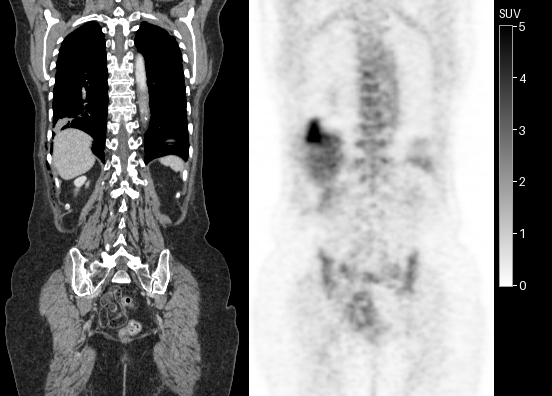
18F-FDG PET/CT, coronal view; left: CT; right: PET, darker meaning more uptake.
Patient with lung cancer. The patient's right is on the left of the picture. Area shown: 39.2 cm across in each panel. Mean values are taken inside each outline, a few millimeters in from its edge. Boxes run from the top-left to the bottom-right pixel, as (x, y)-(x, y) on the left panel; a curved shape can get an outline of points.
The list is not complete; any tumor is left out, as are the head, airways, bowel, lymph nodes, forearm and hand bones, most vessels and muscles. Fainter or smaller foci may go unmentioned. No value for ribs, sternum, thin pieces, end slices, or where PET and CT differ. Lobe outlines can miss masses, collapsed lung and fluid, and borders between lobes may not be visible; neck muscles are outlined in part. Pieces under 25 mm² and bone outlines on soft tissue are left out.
The plane lies in the back part of the trunk.
| Structure | Location | Uptake |
|---|---|---|
| right kidney | (74, 176)-(85, 186) | - |
| liver | (53, 128)-(94, 179) | mean SUV 2.8 away from the focus |
| lower lobe of the left lung | (140, 52)-(187, 162) | mean SUV 0.5 |
| lower lobe of the right lung | (53, 53)-(107, 161) | mean SUV 0.5 |
| upper lobe of the left lung | (134, 22)-(180, 61) | mean SUV 0.5 |
| upper lobe of the right lung | (56, 22)-(104, 65) | mean SUV 0.5 |
| spleen | (159, 156)-(182, 170) | mean SUV 2.0 |
| aorta | (135, 55)-(146, 91) and (140, 96)-(146, 112) | - |
| left paraspinal muscles | (126, 186)-(162, 254) and (122, 0)-(137, 14) | mean SUV 0.7 |
| right paraspinal muscles | (79, 194)-(118, 256) and (98, 0)-(114, 15) | mean SUV 0.8 |
| left gluteus maximus | (154, 263)-(198, 393) | mean SUV 0.6 |
| right gluteus maximus | (42, 269)-(93, 395) | mean SUV 0.6 |
| right gluteus medius | (63, 255)-(71, 280) | mean SUV 0.7 |
| left iliac bone | (152, 249)-(168, 293) | mean SUV 2.2 |
| right iliac bone | (70, 248)-(89, 295) | mean SUV 2.0 |
| sacrum | (86, 260)-(116, 292) and (127, 261)-(152, 291) and (112, 272)-(130, 282) | mean SUV 1.6 |
| left scapula | outline (190, 7) (193, 8) (190, 25) (195, 46) (195, 76) (192, 83) (190, 81) (193, 65) (191, 32) (183, 21) (178, 20) (179, 17) (188, 13) | - |
| right scapula | outline (45, 9) (48, 10) (51, 16) (57, 19) (50, 26) (45, 37) (44, 67) (48, 75) (47, 78) (45, 78) (43, 73) (43, 41) (47, 28) | mean SUV 0.9 |
| vertebrae (parts of 17 levels) | (114, 6)-(122, 15) and (130, 12)-(138, 20) and (100, 14)-(128, 27) and (122, 27)-(130, 35) and (108, 28)-(114, 35) and (124, 37)-(127, 48) and (111, 38)-(114, 48) and (110, 55)-(116, 66) and (122, 55)-(128, 66) and (110, 68)-(130, 80) and (110, 81)-(130, 93) and (110, 96)-(132, 106) and (111, 109)-(130, 120) and (111, 122)-(118, 132) and (127, 122)-(132, 131) and (128, 137)-(134, 149) and (111, 139)-(116, 149) and (126, 152)-(137, 177) and (111, 154)-(120, 174) and (133, 171)-(146, 183) and (109, 173)-(116, 185) and (115, 181)-(133, 196) and (110, 191)-(114, 196) and (134, 192)-(138, 196) and (119, 199)-(125, 211) and (119, 218)-(124, 228) and (115, 234)-(125, 243) and outline (121, 246) (129, 255) (132, 255) (135, 259) (138, 259) (137, 262) (131, 261) (131, 259) (125, 254) (117, 254) (113, 260) (108, 260) (106, 258) (104, 253) (107, 255) (114, 255) | mean SUV 2.3 |
| right ribs | outline (94, 13) (99, 15) (99, 20) (97, 20) (96, 18) (92, 18) (90, 20) (89, 18) (88, 20) (82, 20) (74, 24) (81, 17) (85, 17) and (102, 28)-(106, 31) and (57, 37)-(62, 42) and (106, 39)-(110, 46) and (54, 49)-(57, 53) and (107, 52)-(110, 60) and (51, 61)-(55, 67) and (108, 64)-(110, 71) and (49, 77)-(53, 85) and (108, 79)-(109, 84) and (49, 92)-(52, 98) and (108, 106)-(110, 112) and (49, 109)-(52, 120) and (108, 122)-(110, 128) and (48, 130)-(50, 140) and (106, 139)-(109, 147) and (47, 154)-(50, 162) and (104, 161)-(109, 169) and (56, 177)-(58, 185) and (66, 203)-(69, 207) | - |
| left ribs | (145, 15)-(151, 16) and (131, 25)-(137, 30) and (173, 30)-(179, 36) and (128, 39)-(132, 46) and (178, 42)-(184, 48) and (128, 51)-(132, 59) and (182, 53)-(186, 61) and (130, 63)-(132, 71) and (185, 69)-(188, 76) and (185, 86)-(188, 95) and (186, 102)-(189, 113) and (133, 105)-(135, 112) and (133, 121)-(137, 127) and (188, 124)-(191, 133) and (136, 137)-(140, 146) and (189, 146)-(191, 155) and (139, 159)-(144, 166) and (182, 171)-(185, 179) and (175, 192)-(177, 196) | - |
A focus of increased uptake lies at the edge of the liver, at (57, 122)-(74, 142); peak above the display maximum of SUV 5.